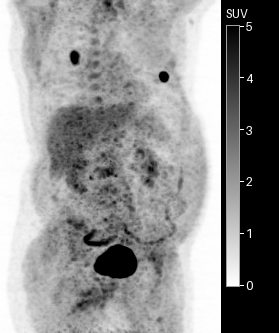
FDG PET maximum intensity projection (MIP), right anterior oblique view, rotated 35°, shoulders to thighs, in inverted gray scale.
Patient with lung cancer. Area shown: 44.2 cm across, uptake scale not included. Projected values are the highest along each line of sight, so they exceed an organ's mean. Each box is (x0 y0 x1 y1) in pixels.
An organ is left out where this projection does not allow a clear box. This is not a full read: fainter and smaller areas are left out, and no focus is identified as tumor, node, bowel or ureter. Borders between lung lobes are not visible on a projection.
Visible uptake, head to foot:
- Heart: (87 64 158 108); peak SUV 3.4 in this picture
- Left kidney: (131 149 164 192); peak above SUV 5, the top of the scale
- Right kidney: (64 154 97 200); peak above SUV 5, the top of the scale
- Urinary bladder: (91 244 139 281); peak above SUV 5, the top of the scale
A focus of increased uptake lies in the chest, left of the midline, at (158 71 169 83); peak above SUV 5, the top of the scale. A focus of increased uptake lies in the right lung field, in or next to the right lower lobe, at (68 49 80 66); peak above SUV 5, the top of the scale. Focal uptake in the lower neck, right of the midline, at (102 0 117 17): peak above SUV 5, the top of the scale. There is a focus of increased uptake in the lower neck, near the midline (peak SUV 3.5 in this picture), at (117 0 124 9).
Further increased uptake at (82 229 110 246), (76 299 88 308), (73 223 84 230) and (123 223 132 234) (highest among them: peak above SUV 5, the top of the scale) lies outside the named organs, though on this projection it may overlap them.